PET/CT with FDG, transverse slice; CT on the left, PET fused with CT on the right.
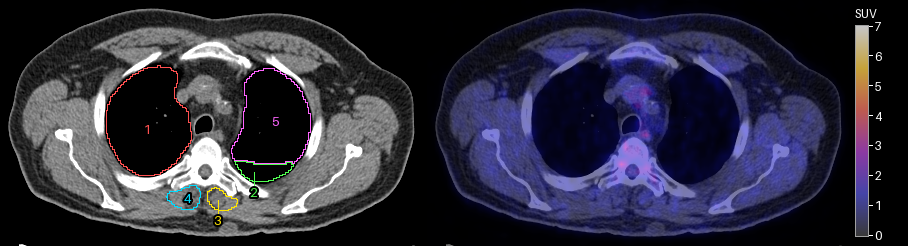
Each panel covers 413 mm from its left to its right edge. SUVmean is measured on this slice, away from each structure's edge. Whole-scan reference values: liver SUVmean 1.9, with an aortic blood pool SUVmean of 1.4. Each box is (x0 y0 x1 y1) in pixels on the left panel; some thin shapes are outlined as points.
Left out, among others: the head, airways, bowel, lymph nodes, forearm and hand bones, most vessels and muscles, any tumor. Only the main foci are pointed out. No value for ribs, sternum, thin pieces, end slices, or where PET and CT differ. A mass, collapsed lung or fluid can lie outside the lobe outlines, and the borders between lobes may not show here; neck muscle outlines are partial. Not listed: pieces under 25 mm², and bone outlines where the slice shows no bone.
Chest.
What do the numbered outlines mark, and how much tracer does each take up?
1: right upper lobe, SUVmean 0.4, well below the liver
2: left lower lobe
3: left deep back muscles, SUVmean 1.0
4: right deep back muscles, SUVmean 0.9
5: left upper lobe, SUVmean 0.4, well below the liver
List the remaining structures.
Left scapula: outline 348,144 359,147 361,153 350,158 344,170 329,184 306,197 304,211 283,212 286,206 310,190 329,183 344,165; SUVmean 1.1
Right scapula: outline 59,129 71,131 73,159 88,177 96,180 107,195 121,206 120,209 102,205 101,189 74,165 69,156 69,145 55,135
Vertebra: outline 206,139 219,148 219,172 233,182 236,190 233,195 227,194 216,183 192,181 176,190 172,187 175,178 192,169 192,150; SUVmean 1.5
Right ribs: (123 58 152 75) and (95 96 103 135) and outline 186,157 188,167 175,173 169,181 164,180 160,186 137,189 127,186 118,178 118,175 154,178 171,170
Left ribs: (270 58 303 86) and (306 122 319 158) and outline 225,158 239,175 265,191 266,195 244,194 239,190 232,178 222,170